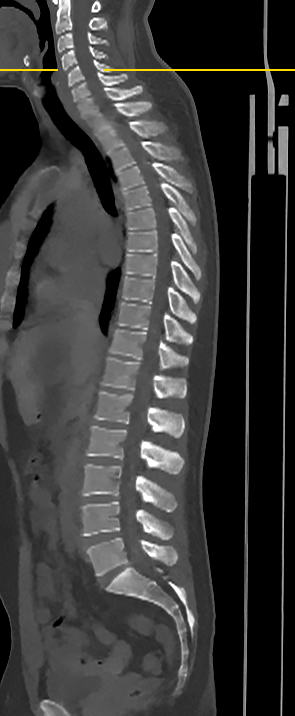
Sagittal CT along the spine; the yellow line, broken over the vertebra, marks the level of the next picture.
The line runs through the body of C5.
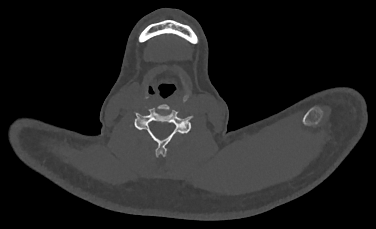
Axial CT, bone window.
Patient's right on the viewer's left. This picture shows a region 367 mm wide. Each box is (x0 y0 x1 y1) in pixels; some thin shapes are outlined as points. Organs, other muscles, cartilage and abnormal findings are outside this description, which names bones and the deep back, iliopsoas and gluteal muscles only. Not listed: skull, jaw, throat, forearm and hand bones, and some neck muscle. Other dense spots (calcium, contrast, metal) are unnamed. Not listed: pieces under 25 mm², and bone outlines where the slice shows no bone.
The C5 vertebra is at outline 144,106 161,112 183,108 183,115 192,118 177,124 147,121 145,124 150,136 145,130 133,127 133,120 137,118 133,111 149,115 and (161 122 191 154). Left clavicle at (299 103 324 125).